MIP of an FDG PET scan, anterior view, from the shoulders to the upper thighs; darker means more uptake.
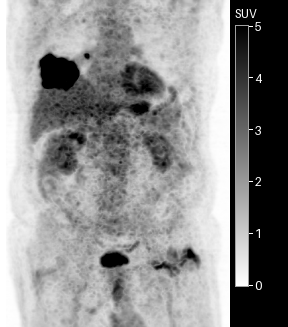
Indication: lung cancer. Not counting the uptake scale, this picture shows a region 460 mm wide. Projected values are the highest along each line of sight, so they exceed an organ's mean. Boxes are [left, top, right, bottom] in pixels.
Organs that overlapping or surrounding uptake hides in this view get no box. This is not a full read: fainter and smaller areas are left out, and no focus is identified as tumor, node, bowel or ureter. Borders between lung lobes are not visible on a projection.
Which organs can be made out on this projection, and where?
[{"structure": "heart", "location": "[85, 55, 167, 105]", "uptake": "peak above the display maximum of SUV 5"}, {"structure": "liver", "location": "[27, 68, 137, 144]", "uptake": "around SUV 3.4 as projected"}, {"structure": "spleen", "location": "[133, 103, 184, 135]", "uptake": "around SUV 2.7 as projected"}, {"structure": "right kidney", "location": "[46, 124, 88, 177]", "uptake": "peak above the display maximum of SUV 5"}, {"structure": "left kidney", "location": "[137, 125, 175, 179]", "uptake": "peak above the display maximum of SUV 5"}, {"structure": "bladder", "location": "[97, 251, 128, 276]", "uptake": "peak above the display maximum of SUV 5"}]
An area of increased uptake lies in the chest, right of the midline, covering [37, 52, 79, 91]; peak above the display maximum of SUV 5. A focus of increased uptake lies over the lower lobe of the right lung, at [83, 53, 89, 59]; peak above the display maximum of SUV 5. Focal uptake over the left femur, at [153, 262, 170, 270]: peak above the display maximum of SUV 5.
Further increased uptake at [112, 283, 119, 293] (SUV up to 4.5 here) lies outside the named organs, though on this projection it may overlap them. There is also increased uptake at [183, 248, 196, 262] on this projection (peak above the display maximum of SUV 5).